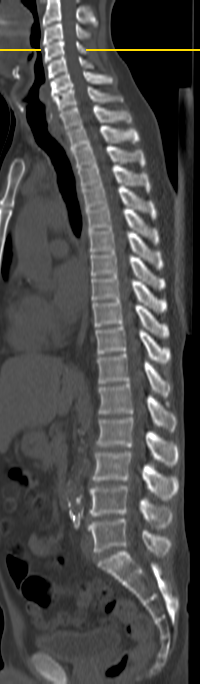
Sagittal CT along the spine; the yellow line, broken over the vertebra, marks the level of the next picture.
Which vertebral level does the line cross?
The line crosses the C4 vertebral body.
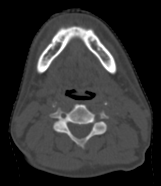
Transverse CT slice, bone window.
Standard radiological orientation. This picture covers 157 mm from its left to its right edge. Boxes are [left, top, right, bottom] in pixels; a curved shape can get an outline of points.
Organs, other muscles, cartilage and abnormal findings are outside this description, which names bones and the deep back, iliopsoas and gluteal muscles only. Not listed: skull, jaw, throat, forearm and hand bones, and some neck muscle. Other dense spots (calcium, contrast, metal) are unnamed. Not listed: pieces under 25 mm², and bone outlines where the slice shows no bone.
| Structure | Location |
|---|---|
| C4 vertebra | outline 75,105 84,105 94,115 94,121 89,123 66,122 67,129 75,138 89,135 96,122 98,127 106,125 104,132 92,135 83,147 66,132 56,130 53,125 58,119 50,115 60,108 63,111 60,115 64,118 and [99, 111, 107, 118] |
| part of C5 | [96, 122, 104, 126] |